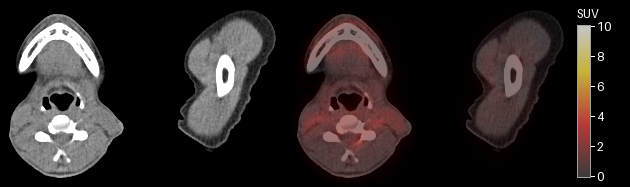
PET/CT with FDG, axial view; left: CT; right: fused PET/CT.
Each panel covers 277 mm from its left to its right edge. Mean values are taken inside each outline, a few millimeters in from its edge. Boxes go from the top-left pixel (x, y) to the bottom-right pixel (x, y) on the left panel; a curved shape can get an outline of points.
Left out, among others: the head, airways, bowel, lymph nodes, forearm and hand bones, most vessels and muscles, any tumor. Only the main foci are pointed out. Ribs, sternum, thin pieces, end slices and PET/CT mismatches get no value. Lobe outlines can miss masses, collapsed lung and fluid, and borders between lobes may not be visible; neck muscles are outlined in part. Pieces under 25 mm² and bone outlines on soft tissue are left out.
Level of the middle cervical spine.
On this slice:
- Left humerus: (216, 54) to (233, 96); SUVmean 0.6
- Cervical vertebrae (parts of two levels): (52, 115) to (68, 124) and (66, 122) to (86, 139) and (49, 123) to (56, 133) and (35, 132) to (48, 139) and (54, 151) to (62, 160)